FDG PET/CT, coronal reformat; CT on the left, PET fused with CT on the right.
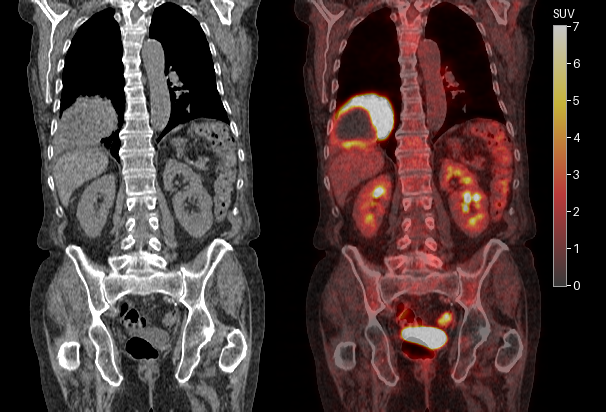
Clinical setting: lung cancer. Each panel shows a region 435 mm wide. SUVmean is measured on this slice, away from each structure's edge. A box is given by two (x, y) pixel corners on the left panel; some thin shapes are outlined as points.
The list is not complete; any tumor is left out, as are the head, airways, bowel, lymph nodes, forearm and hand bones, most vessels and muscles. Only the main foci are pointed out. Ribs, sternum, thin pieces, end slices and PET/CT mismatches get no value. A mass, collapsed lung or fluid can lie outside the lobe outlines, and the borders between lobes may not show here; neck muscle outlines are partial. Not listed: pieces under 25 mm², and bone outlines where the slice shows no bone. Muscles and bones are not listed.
The plane lies in the back part of the trunk.
Anatomy and uptake:
Left kidney: (163, 159)-(211, 237); SUVmean 2.8, above the liver
Right kidney: (76, 174)-(115, 237); SUVmean 2.7, above the liver
Liver: (53, 150)-(108, 207); SUVmean 1.5
Left lower lobe: outline (181, 79) (198, 90) (207, 90) (218, 94) (228, 123) (212, 117) (196, 117) (187, 123) (177, 124) (159, 139) (168, 124) (171, 107) (176, 98) (175, 96) (170, 96) (171, 94) (179, 96) (186, 91) and (165, 58)-(174, 66); SUVmean 0.3, well below the liver
Right lower lobe: outline (120, 56) (121, 56) (121, 63) (122, 64) (122, 78) (124, 81) (124, 85) (122, 86) (122, 91) (123, 92) (123, 98) (124, 99) (124, 108) (122, 112) (122, 123) (120, 125) (120, 128) (117, 133) (117, 136) (116, 137) (116, 139) (117, 141) (119, 142) (118, 149) (116, 152) (116, 154) (118, 157) (118, 160) (116, 160) (116, 157) (114, 156) (114, 155) (112, 154) (108, 149) (106, 149) (106, 146) (108, 146) (109, 145) (111, 140) (114, 139) (115, 137) (117, 136) (118, 129) (120, 126) (120, 122) (121, 121) (120, 119) (120, 110) (118, 108) (118, 105) (114, 97) (112, 95) (111, 92) (110, 91) (101, 91) (100, 89) (89, 89) (88, 91) (81, 91) (80, 93) (76, 93) (75, 95) (73, 95) (71, 96) (70, 98) (68, 98) (67, 100) (65, 101) (65, 102) (63, 102) (62, 100) (61, 102) (61, 97) (63, 93) (63, 90) (64, 89) (64, 84) (66, 84) (67, 82) (69, 82) (70, 81) (74, 81) (75, 79) (80, 79) (81, 77) (86, 77) (87, 75) (92, 75) (93, 73) (96, 73) (97, 71) (101, 71) (102, 69) (105, 69) (106, 67) (108, 67) (110, 66) (111, 64) (113, 64) (114, 63) (114, 60) (115, 60) (116, 58) (119, 58); SUVmean 0.3, well below the liver
Left upper lobe: (149, 2)-(217, 93); SUVmean 0.2, well below the liver
Right upper lobe: (62, 9)-(122, 85); SUVmean 0.3, well below the liver
Pancreas: (194, 163)-(207, 169)
Spleen: (226, 152)-(235, 166) and (174, 127)-(178, 130)
Stomach: (170, 139)-(185, 147)
Aorta: (142, 39)-(170, 132); SUVmean 1.2, below the liver
Portal and splenic vein: (198, 157)-(207, 162)
Pulmonary artery: (173, 77)-(179, 81)
Increased uptake in or close to the left kidney lies at (186, 178)-(194, 183), (186, 191)-(204, 212) and (193, 215)-(205, 224); highest among them: peak above SUV 7, the top of the scale. Increased uptake in or close to the right kidney lies at (90, 215)-(96, 220) and (96, 185)-(108, 198); brightest of these: peak above SUV 7, the top of the scale.
An area of increased uptake lies in the chest, right of the midline, next to the right lower lobe, covering (57, 92)-(118, 139); peak above SUV 7, the top of the scale. Focal uptake in the lower chest or upper abdomen, right of the midline, at (67, 142)-(88, 147): peak SUV 5.8 in this picture. There is a focus of increased uptake in the chest, left of the midline (peak SUV 3.2 in this picture), at (218, 133)-(226, 139). A focus of increased uptake lies in the chest, right of the midline, next to a right rib, at (55, 131)-(59, 139); peak SUV 2.8 in this picture.
There is also increased uptake at (125, 326)-(170, 349) and (163, 313)-(173, 323) (highest among them: peak above SUV 7, the top of the scale).